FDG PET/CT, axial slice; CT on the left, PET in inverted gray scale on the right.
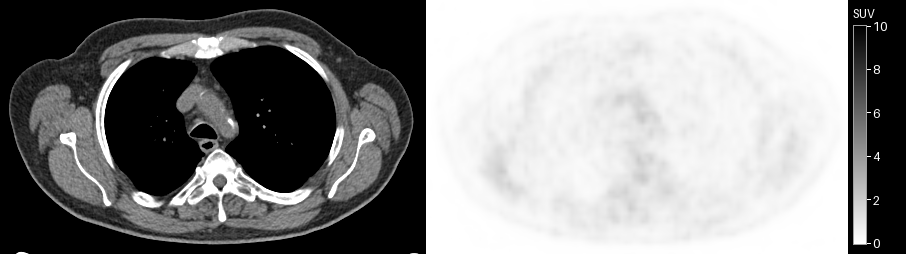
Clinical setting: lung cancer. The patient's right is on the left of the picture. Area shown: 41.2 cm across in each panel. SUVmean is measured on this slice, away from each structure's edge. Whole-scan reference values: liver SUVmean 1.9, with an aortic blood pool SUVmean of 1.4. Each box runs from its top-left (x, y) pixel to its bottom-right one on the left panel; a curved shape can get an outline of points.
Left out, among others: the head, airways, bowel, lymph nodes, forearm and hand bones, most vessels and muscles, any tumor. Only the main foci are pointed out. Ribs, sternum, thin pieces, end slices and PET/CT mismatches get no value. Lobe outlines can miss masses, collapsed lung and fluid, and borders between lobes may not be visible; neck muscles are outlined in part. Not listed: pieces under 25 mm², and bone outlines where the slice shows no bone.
Chest.
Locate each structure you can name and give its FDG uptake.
Left lower lobe: (248, 172) to (307, 191). Left upper lobe (211, 47) to (335, 176): SUVmean 0.5, well below the liver. The right upper lobe is at (105, 58) to (202, 194), SUVmean 0.5, well below the liver. Aorta: (203, 97) to (216, 105). Left deep back muscles, (225, 197) to (261, 217), SUVmean 0.8. Right deep back muscles, (180, 198) to (215, 220), SUVmean 1.2. Left scapula at outline (367, 128) (372, 130) (374, 138) (360, 146) (353, 168) (337, 184) (334, 193) (329, 196) (333, 184) (352, 165) (359, 136). The right scapula is at outline (71, 132) (75, 135) (76, 155) (80, 165) (103, 188) (109, 204) (104, 202) (99, 186) (78, 166) (73, 149) (61, 141) (62, 134). The sternum is at (193, 37) to (222, 57). Vertebrae (parts of two levels) (202, 150) to (235, 176) and (223, 174) to (255, 200) and (188, 177) to (216, 203) and (219, 198) to (225, 220): SUVmean 1.4. The right ribs are at outline (126, 61) (127, 65) (108, 92) (104, 107) (104, 136) (112, 168) (97, 133) (97, 104) (106, 81) and outline (198, 168) (203, 175) (202, 182) (181, 203) (171, 204) (171, 200) (193, 179) and (134, 192) to (162, 206). The left ribs are at (286, 46) to (327, 79) and (328, 129) to (342, 165) and outline (238, 168) (270, 191) (292, 194) (307, 189) (309, 193) (293, 203) (263, 199) (237, 180).